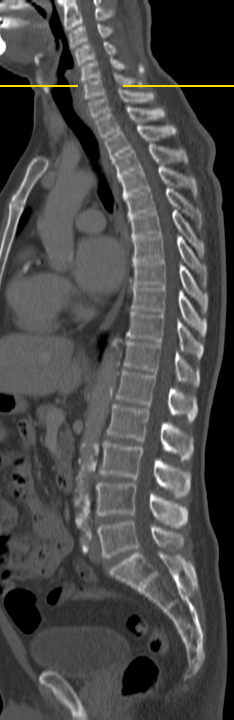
Sagittal CT along the spine; the yellow line, broken over the vertebra, marks the level of the next picture.
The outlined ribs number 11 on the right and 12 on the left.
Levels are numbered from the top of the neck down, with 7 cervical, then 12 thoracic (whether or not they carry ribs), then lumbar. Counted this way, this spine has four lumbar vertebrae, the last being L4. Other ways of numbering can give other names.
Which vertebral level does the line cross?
The line crosses the C6 vertebral body.
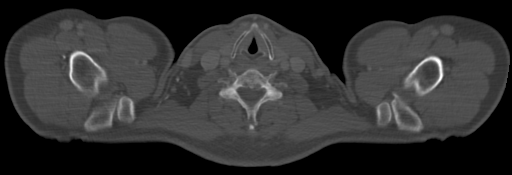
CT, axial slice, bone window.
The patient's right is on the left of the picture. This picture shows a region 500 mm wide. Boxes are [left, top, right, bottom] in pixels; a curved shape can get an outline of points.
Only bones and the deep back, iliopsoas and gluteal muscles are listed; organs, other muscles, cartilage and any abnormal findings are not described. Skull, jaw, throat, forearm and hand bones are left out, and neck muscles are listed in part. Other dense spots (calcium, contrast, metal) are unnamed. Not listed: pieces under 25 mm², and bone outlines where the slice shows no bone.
| Structure | Location |
|---|---|
| C6 vertebra | outline 229,69 237,75 248,69 256,69 264,77 276,72 268,82 282,94 276,99 264,100 257,108 256,124 253,128 249,128 249,125 254,124 254,118 247,116 246,109 233,97 223,97 220,94 221,89 231,86 237,79 231,76 and [218, 79, 228, 84] and [275, 83, 287, 87] |
| left clavicle | [376, 103, 391, 123] |
| right clavicle | [117, 97, 134, 120] |
| left humerus | [399, 55, 443, 96] |
| right humerus | [68, 50, 108, 98] |
| left scapula | [391, 92, 421, 131] |
| right scapula | [85, 92, 118, 130] |
| left deep back muscles (part) | [260, 105, 288, 130] |
| right deep back muscles (part) | [211, 105, 240, 128] |